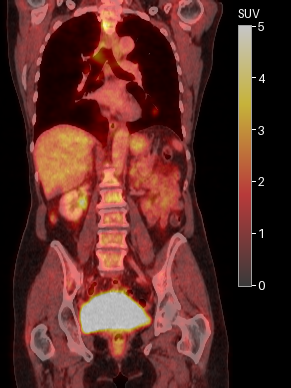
FDG PET/CT, coronal reformat; fused image.
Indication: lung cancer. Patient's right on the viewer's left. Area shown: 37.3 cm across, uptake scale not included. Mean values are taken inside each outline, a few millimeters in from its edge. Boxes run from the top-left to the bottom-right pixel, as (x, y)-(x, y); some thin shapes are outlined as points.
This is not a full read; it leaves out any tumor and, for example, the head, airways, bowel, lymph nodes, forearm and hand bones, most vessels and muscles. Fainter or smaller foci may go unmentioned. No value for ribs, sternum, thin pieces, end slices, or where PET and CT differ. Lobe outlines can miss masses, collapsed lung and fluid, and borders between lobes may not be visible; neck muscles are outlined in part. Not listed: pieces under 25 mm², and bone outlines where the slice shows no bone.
The plane lies in the middle of the trunk.
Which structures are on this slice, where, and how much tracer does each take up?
The left adrenal is at (130, 159)-(138, 183). Right adrenal at (85, 156)-(91, 175). Bladder, (82, 296)-(150, 329), peak above the display maximum of SUV 5. Right kidney at (59, 189)-(82, 220) and (79, 184)-(89, 190). Liver (33, 126)-(94, 198): mean SUV 2.6. The lower lobe of the left lung is at (127, 84)-(181, 138), mean SUV 0.6. Lower lobe of the right lung, (34, 79)-(106, 143) and (88, 81)-(101, 91) and (99, 73)-(103, 78), mean SUV 0.5. Upper lobe of the left lung (116, 17)-(178, 93): mean SUV 0.5. The upper lobe of the right lung is at (38, 13)-(98, 85), mean SUV 0.5. Pancreas (138, 154)-(155, 175): mean SUV 1.9. Spleen: (172, 139)-(181, 151). Stomach with its contents, (131, 135)-(149, 156), mean SUV 2.6. The heart muscle is at (122, 101)-(140, 121). Left atrium, (95, 84)-(127, 110), mean SUV 2.0. Aorta, (112, 127)-(128, 171) and (118, 37)-(133, 53), mean SUV 2.1. The left iliac vein is at (130, 261)-(143, 276). The portal or splenic vein is at (137, 156)-(148, 166). The pulmonary artery is at (121, 62)-(141, 81), mean SUV 2.0. Right gluteus maximus at (28, 302)-(30, 308). Left gluteus medius, (174, 244)-(206, 310), mean SUV 1.0. The right gluteus medius is at (29, 247)-(60, 325), mean SUV 1.0. The left gluteus minimus is at outline (171, 272) (174, 274) (176, 284) (183, 297) (192, 307) (191, 312) (187, 312) (179, 303) (176, 292) (171, 286), mean SUV 1.0. Right gluteus minimus at (59, 292)-(61, 299). The left psoas muscle is at (128, 197)-(151, 260), mean SUV 1.1. Left iliacus muscle: (152, 247)-(166, 271). Right psoas muscle, (77, 195)-(96, 256), mean SUV 1.1. Left iliac bone and acetabulum (152, 232)-(184, 335): mean SUV 1.1. Left ischiopubic ramus and ischium at (144, 343)-(150, 355). The right iliac bone, acetabulum and ischium are at outline (52, 240) (58, 240) (79, 274) (79, 286) (74, 292) (70, 303) (72, 304) (73, 314) (78, 324) (79, 335) (84, 348) (91, 354) (91, 359) (88, 361) (85, 361) (75, 351) (70, 350) (66, 344) (68, 340) (66, 334) (59, 323) (59, 309) (63, 303) (64, 272) (59, 253) (51, 245), mean SUV 1.1. The left clavicle is at (149, 7)-(156, 14). The right clavicle is at (66, 0)-(73, 8). Left femur, (164, 309)-(209, 363), mean SUV 0.7. The right femur is at (30, 324)-(53, 359), mean SUV 0.4. The left humerus is at (177, 0)-(202, 23), mean SUV 0.6. Right humerus, (27, 0)-(45, 8), mean SUV 0.3. The left scapula is at (179, 21)-(190, 29) and (165, 4)-(169, 12). Right scapula, (31, 4)-(47, 23) and (22, 66)-(25, 87) and (57, 0)-(61, 5), mean SUV 1.2. Vertebrae (parts of 9 levels), (101, 0)-(121, 6) and (125, 0)-(131, 5) and (99, 6)-(120, 20) and (102, 19)-(115, 31) and (106, 32)-(112, 35) and (99, 169)-(119, 186) and (96, 189)-(125, 207) and (99, 208)-(128, 226) and (97, 231)-(126, 246) and (96, 249)-(125, 269), mean SUV 2.3 away from the focus. The right ribs are at (74, 6)-(97, 16) and (54, 21)-(60, 29) and (45, 34)-(49, 40) and (40, 45)-(44, 51) and (37, 58)-(40, 65) and (35, 71)-(39, 81) and (33, 92)-(37, 100) and (32, 114)-(35, 125) and (30, 141)-(32, 151) and (35, 171)-(37, 181). Left ribs at (123, 7)-(128, 12) and (132, 11)-(147, 20) and (160, 28)-(166, 35) and (170, 41)-(174, 50) and (174, 52)-(178, 61) and (177, 66)-(180, 74) and (179, 82)-(182, 91) and (179, 101)-(182, 111) and (181, 126)-(184, 136) and (186, 150)-(189, 158) and (183, 180)-(186, 188).
Increased uptake in or close to the right kidney lies at (79, 199)-(83, 205); SUV up to 4.6 here.
A focus of increased uptake lies at the edge of the spine, at (102, 24)-(106, 27); SUV up to 4.2 here. Uptake next to a vertebra can come from degenerative change or muscle, though infection, inflammation or a tumor can look alike.